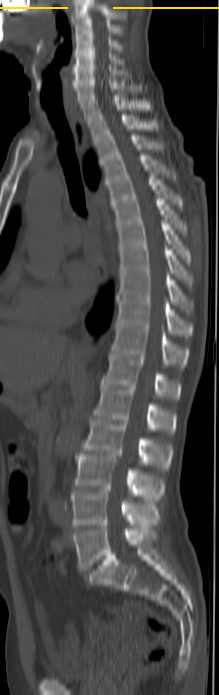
Sagittal CT along the spine; the yellow line, broken over the vertebra, marks the level of the next picture.
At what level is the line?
The line crosses the C2 vertebral body.
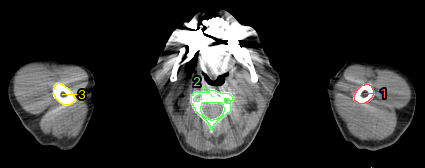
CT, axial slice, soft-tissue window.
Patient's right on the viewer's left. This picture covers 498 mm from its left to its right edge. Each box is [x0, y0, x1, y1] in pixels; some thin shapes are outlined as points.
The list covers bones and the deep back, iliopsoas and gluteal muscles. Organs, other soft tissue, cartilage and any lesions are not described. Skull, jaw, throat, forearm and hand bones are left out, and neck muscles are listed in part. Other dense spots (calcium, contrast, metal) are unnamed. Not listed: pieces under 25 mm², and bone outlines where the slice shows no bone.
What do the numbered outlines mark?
1: left humerus
2: C2
3: right humerus